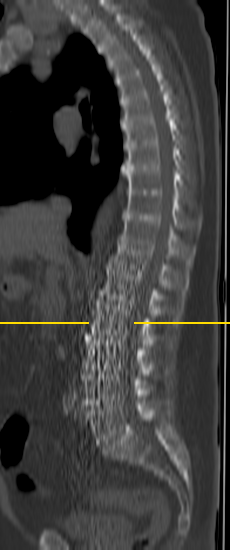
Sagittal CT along the spine; the yellow line, broken over the vertebra, marks the level of the next picture.
The slice is at L2.
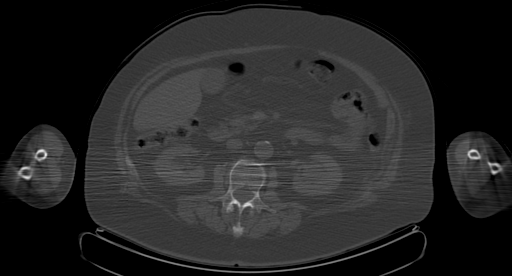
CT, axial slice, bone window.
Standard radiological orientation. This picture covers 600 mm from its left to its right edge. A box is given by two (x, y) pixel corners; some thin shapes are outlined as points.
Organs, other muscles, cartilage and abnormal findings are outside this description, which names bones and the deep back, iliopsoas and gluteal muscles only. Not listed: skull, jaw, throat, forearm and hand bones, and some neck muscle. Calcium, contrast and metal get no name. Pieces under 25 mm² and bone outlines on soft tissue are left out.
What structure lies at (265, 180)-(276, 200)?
Left psoas.
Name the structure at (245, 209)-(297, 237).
Left deep back muscles.
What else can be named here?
L2 vertebra: (213, 160)-(268, 213)
Right psoas: (213, 167)-(223, 194)
Right deep back muscles: (180, 205)-(232, 231)
Part of L1: (233, 224)-(241, 233)